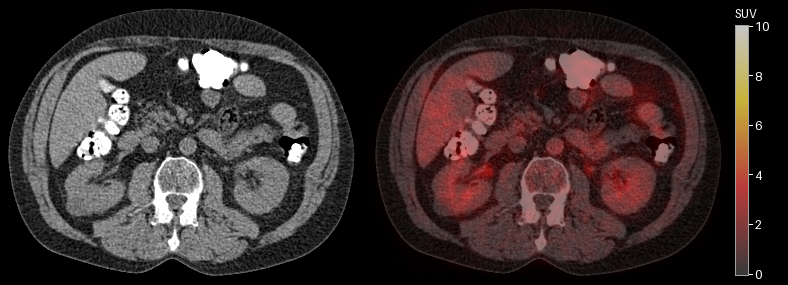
FDG PET/CT, axial slice; left: CT; right: fused PET/CT.
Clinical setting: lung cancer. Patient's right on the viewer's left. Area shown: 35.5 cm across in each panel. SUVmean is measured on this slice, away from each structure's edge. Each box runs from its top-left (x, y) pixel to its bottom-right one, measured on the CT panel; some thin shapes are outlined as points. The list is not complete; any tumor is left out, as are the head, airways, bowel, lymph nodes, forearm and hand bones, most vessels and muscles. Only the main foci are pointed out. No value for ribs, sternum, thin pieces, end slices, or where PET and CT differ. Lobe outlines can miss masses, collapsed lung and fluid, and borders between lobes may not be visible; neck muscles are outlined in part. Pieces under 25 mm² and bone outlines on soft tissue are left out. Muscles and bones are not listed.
Abdomen.
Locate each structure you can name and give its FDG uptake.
On this slice:
- Left kidney: (233, 157) to (289, 213); SUVmean about 2.0
- Right kidney: (65, 162) to (124, 214); SUVmean about 2.2
- Liver: outline (118, 52) (137, 52) (146, 58) (146, 64) (138, 73) (121, 81) (110, 76) (98, 78) (98, 88) (106, 100) (106, 107) (66, 159) (56, 167) (51, 164) (48, 145) (51, 122) (62, 92) (85, 65); SUVmean about 1.8
- Pancreas: (142, 106) to (173, 133); SUVmean about 1.5
- Aorta: (179, 137) to (197, 154); SUVmean about 2.0
- Inferior vena cava: (142, 135) to (158, 151)